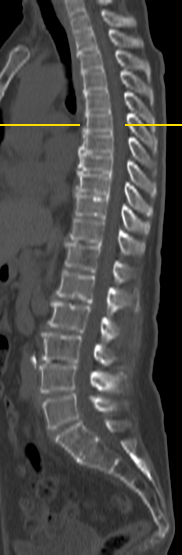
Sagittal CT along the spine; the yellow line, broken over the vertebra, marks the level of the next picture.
Level: T6.
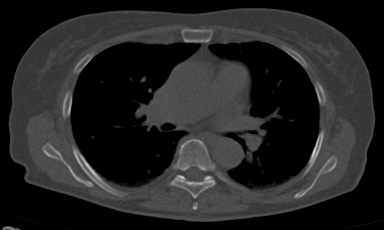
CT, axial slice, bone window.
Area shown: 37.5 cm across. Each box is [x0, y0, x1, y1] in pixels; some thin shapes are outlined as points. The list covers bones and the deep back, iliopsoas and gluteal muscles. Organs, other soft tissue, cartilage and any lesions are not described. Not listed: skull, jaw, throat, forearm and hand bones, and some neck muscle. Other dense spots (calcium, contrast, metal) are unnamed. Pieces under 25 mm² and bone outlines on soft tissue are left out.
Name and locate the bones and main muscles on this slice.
Part of T5: [193, 202, 197, 209]. T6 vertebra at [178, 139, 210, 170] and [168, 177, 215, 196]. Left 4th rib at [284, 48, 306, 67]. Left 5th rib at [316, 83, 324, 104]. Left 6th rib at [302, 131, 323, 176]. The left 7th rib is at [213, 166, 233, 185]. Right 4th rib: [74, 54, 92, 73]. The right 5th rib is at [64, 93, 70, 118]. The right 6th rib is at outline 73,148 80,153 105,184 114,190 126,193 116,195 99,186 82,169 74,155. The sternum is at [181, 29, 213, 42]. Left scapula at outline 331,156 336,158 335,166 330,171 321,174 303,195 295,197 298,192 306,189 312,183 322,166. The right scapula is at outline 47,143 60,153 77,176 90,181 92,185 88,186 78,181 62,161 48,156 43,151 43,146. Left deep back muscles: [201, 188, 235, 209]. Right deep back muscles: [153, 190, 189, 207].